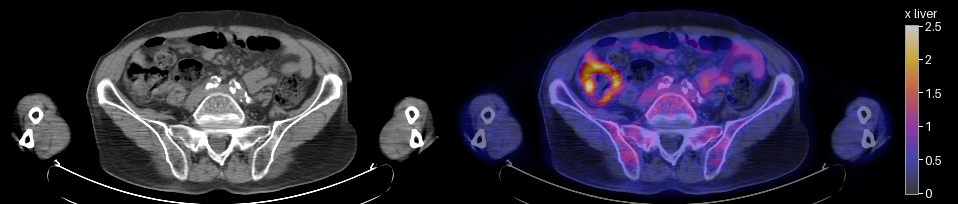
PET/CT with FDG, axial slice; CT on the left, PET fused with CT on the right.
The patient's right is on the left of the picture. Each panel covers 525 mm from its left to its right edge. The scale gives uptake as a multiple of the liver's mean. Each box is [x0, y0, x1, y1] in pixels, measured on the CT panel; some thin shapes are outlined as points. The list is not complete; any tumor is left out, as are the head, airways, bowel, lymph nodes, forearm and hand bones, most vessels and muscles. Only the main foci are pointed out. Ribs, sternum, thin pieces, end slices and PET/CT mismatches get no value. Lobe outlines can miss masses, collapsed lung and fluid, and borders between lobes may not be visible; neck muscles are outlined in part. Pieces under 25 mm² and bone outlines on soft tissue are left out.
The slice passes through the pelvis.
Left iliac artery: [229, 81, 250, 102]. Right common iliac artery at [206, 76, 219, 88]. The left common iliac vein is at [209, 85, 228, 93]. The right common iliac vein is at [185, 86, 203, 108]. Left deep back muscles, [225, 155, 248, 181], mean uptake 0.3 times the liver's. Right deep back muscles [190, 154, 216, 179]: mean uptake 0.3 times the liver's. Left gluteus maximus: [273, 157, 293, 171]. The right gluteus maximus is at [151, 159, 165, 173]. The left gluteus medius is at outline 332,101 337,102 335,111 310,139 290,152 278,152 283,139 296,125, mean uptake 0.3 times the liver's. Right gluteus medius, outline 105,106 121,111 150,132 159,142 162,153 158,155 130,138 106,113, mean uptake 0.4 times the liver's. Left iliacus at outline 317,88 318,91 314,100 299,113 289,117 282,117 274,113 275,109 287,112 297,108. Left psoas at [257, 93, 271, 103]. Right psoas [165, 86, 184, 105]: mean uptake 0.4 times the liver's. Right iliacus: [132, 107, 163, 119]. Left ilium outline 328,74 337,76 341,81 339,96 291,125 278,141 266,172 260,178 254,179 254,153 268,139 273,125 306,110 318,96 323,79: mean uptake 0.7 times the liver's. The right ilium is at outline 104,79 110,81 120,98 133,111 167,127 170,138 183,152 186,160 184,179 173,174 160,140 148,126 124,110 99,101 97,88, mean uptake 0.8 times the liver's. Sacrum outline 172,125 182,125 197,131 265,126 269,133 246,148 235,145 220,164 210,156 205,146 193,150 179,137 171,135 169,128: mean uptake 0.8 times the liver's. Vertebra [193, 93, 244, 123]: mean uptake 0.9 times the liver's.
Further areas of uptake in the abdomen or pelvis: [135, 65, 156, 71], [134, 81, 140, 90] and [162, 75, 166, 85]; highest among them: peak above 2.5 times the liver's mean, the top of the scale.